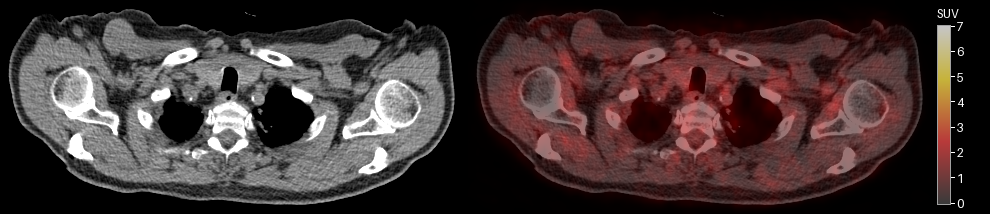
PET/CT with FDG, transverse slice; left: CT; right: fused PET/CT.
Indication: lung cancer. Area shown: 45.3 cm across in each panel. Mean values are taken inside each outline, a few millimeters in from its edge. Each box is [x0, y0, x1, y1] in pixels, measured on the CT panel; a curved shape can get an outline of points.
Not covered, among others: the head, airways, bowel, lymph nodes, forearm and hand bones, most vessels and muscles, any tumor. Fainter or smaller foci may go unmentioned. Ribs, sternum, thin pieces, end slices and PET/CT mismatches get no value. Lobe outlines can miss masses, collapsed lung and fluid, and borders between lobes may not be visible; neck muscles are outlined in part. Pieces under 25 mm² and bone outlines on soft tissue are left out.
Lower neck and top of the chest.
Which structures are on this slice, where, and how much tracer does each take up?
| Structure | Location | Uptake |
|---|---|---|
| left upper lobe | [257, 89, 311, 145] | SUVmean about 0.6 |
| right upper lobe | [162, 101, 199, 139] | - |
| left thyroid lobe | [233, 54, 259, 84] | SUVmean about 1.2 |
| right thyroid lobe | [203, 54, 232, 88] | SUVmean about 1.4 |
| left deep back muscles | [231, 149, 265, 177] | SUVmean about 1.1 |
| right deep back muscles | [186, 149, 222, 177] | SUVmean about 1.0 |
| left clavicle | [252, 50, 293, 67] | SUVmean about 0.9 |
| right clavicle | [162, 48, 197, 65] | SUVmean about 0.8 |
| left humerus | [374, 80, 421, 129] | SUVmean about 0.6 |
| right humerus | [49, 67, 93, 116] | SUVmean about 0.4 |
| left scapula | [343, 109, 394, 138] and [360, 147, 389, 173] | SUVmean about 0.7 |
| right scapula | [70, 98, 118, 135] and [67, 133, 91, 159] | SUVmean about 0.8 |
| vertebrae (parts of three levels) | [214, 101, 247, 115] and [212, 116, 245, 136] and [208, 138, 247, 157] and [192, 149, 204, 156] | - |
| right ribs | [152, 89, 170, 100] and [206, 111, 212, 124] and [138, 112, 151, 128] | - |
| left ribs | [292, 89, 311, 103] and [246, 115, 253, 128] and [306, 115, 325, 140] | - |